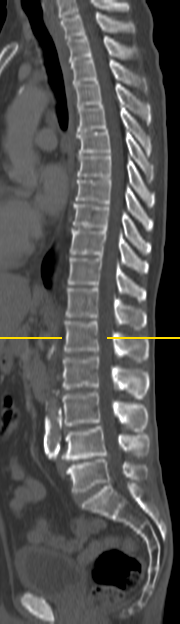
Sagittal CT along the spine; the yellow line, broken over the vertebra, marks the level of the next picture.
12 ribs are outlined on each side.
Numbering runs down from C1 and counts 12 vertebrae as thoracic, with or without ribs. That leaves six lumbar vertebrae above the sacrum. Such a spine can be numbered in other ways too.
Level: L2.
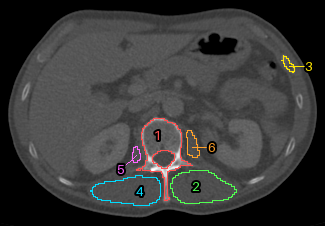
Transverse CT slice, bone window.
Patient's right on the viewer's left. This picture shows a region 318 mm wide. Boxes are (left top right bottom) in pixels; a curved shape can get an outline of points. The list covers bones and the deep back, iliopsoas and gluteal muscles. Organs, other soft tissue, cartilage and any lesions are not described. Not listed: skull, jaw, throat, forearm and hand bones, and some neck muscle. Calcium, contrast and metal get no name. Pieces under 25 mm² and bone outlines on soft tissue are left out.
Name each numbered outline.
1: L2
2: left paraspinal muscles
3: left rib 9
4: right paraspinal muscles
5: right psoas muscle
6: left psoas muscle
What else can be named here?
Left rib 10: (297 93 302 108)
Left rib 11: (286 138 294 154)
Left rib 12: (249 177 263 183)
Right rib 10: (23 83 29 99)
Right rib 11: (29 141 35 157)
Right rib 12: (58 177 71 185)